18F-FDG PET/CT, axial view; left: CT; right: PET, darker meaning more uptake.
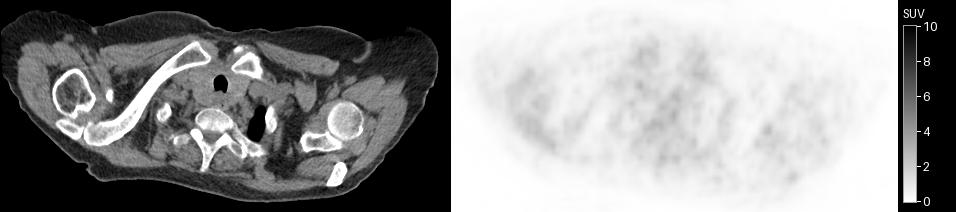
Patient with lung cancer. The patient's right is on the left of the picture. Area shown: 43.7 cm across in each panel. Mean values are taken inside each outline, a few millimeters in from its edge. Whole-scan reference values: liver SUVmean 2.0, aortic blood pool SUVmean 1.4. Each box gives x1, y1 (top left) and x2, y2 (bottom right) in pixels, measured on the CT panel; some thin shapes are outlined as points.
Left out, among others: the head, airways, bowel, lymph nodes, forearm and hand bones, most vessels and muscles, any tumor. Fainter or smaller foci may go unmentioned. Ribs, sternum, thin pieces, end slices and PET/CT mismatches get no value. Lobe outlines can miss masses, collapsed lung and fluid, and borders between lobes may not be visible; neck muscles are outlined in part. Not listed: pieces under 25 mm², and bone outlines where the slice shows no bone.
The slice passes through the thoracic inlet.
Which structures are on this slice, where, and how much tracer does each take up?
Left upper lobe at x1=249 y1=109 x2=263 y2=139. Left thyroid lobe, x1=218 y1=68 x2=245 y2=100, SUVmean 1.5, below the liver. Right thyroid lobe x1=193 y1=69 x2=217 y2=97: SUVmean 1.4, below the liver. The left deep back muscles are at x1=214 y1=151 x2=240 y2=173, SUVmean 1.5. Right deep back muscles x1=175 y1=143 x2=200 y2=165: SUVmean 1.3. The left clavicle is at x1=232 y1=52 x2=264 y2=79, SUVmean 1.9. Right clavicle, outline 193,42 208,53 206,63 181,69 164,80 133,126 119,137 100,145 90,144 84,139 88,122 106,122 118,117 154,74, SUVmean 1.5. Left humerus, x1=327 y1=102 x2=363 y2=143, SUVmean 0.9. Right humerus, x1=52 y1=68 x2=95 y2=119, SUVmean 1.7. Left scapula, x1=301 y1=130 x2=345 y2=151 and x1=327 y1=162 x2=347 y2=185, SUVmean 1.5. The right scapula is at x1=56 y1=117 x2=85 y2=139 and x1=107 y1=90 x2=112 y2=101, SUVmean 1.8. Sternum at x1=234 y1=47 x2=244 y2=55. The vertebrae (parts of two levels) are at x1=195 y1=107 x2=231 y2=130 and x1=191 y1=129 x2=202 y2=137 and outline 192,134 197,135 208,144 223,143 214,152 207,168 203,171 201,170 203,152 and x1=218 y1=134 x2=245 y2=157 and x1=174 y1=135 x2=188 y2=143, SUVmean 2.0. The right rib is at x1=157 y1=104 x2=170 y2=120. Left ribs at x1=264 y1=107 x2=276 y2=131 and x1=232 y1=127 x2=263 y2=156.